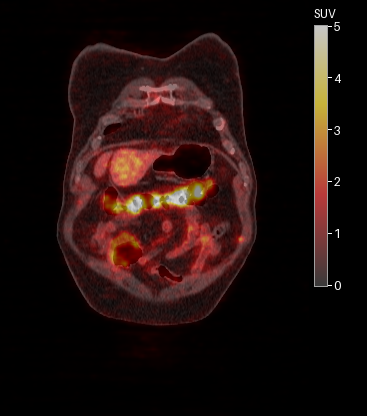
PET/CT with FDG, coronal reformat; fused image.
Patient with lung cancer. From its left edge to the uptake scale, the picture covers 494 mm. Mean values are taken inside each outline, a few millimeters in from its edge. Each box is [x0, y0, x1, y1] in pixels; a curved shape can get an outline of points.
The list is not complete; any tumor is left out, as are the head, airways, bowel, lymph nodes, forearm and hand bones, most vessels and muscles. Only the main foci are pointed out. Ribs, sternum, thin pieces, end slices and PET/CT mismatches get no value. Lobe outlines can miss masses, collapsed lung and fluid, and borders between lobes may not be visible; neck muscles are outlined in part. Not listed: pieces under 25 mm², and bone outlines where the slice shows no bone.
The plane lies in the front part of the trunk.
Liver [110, 148, 163, 185] and [94, 152, 111, 175]: mean SUV 2.2. Middle lobe of the right lung at [105, 126, 116, 132]. The stomach with its contents is at [151, 142, 213, 179], mean SUV 0.3. Sternum: [146, 84, 174, 104]. Left rib at [222, 120, 223, 125].
There is also increased uptake at [164, 189, 189, 205], [126, 197, 143, 213], [193, 186, 201, 198], [152, 197, 159, 205] and [115, 206, 119, 207] (brightest of these: peak above the display maximum of SUV 5), outside the named organs.